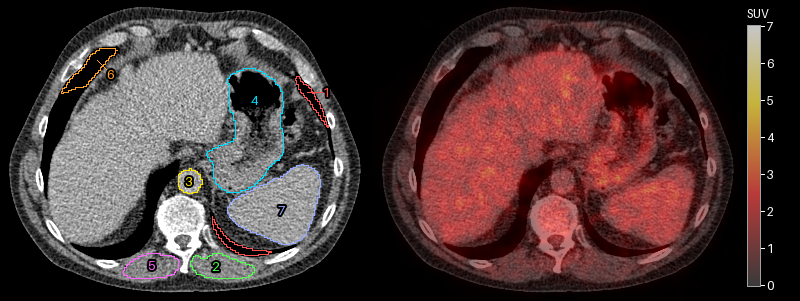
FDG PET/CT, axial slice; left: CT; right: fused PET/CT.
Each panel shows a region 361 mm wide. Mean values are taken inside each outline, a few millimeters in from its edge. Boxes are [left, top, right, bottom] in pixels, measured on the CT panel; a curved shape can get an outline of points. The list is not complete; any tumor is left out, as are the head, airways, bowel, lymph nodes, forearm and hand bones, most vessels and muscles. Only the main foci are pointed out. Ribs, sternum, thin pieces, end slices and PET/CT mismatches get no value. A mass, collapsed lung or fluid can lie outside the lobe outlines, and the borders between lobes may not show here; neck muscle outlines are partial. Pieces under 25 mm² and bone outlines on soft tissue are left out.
Lower chest and upper abdomen.
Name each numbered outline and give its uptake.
1: left lower lobe
2: left deep back muscles, SUVmean about 0.9
3: aorta, SUVmean about 1.4
4: stomach, SUVmean about 1.7
5: right deep back muscles, SUVmean about 0.9
6: right middle lobe
7: spleen, SUVmean about 2.1
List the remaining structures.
Liver: [49, 53, 228, 243]; SUVmean about 2.0
Right lower lobe: outline 173,162 177,162 177,172 158,194 151,232 142,246 132,254 117,258 93,257 76,247 105,248 126,241 143,221 150,179 156,171 and outline 76,88 83,90 72,105 60,137 52,148 46,183 41,167 50,113 59,94; SUVmean about 0.6
Inferior vena cava: [143, 148, 166, 164]; SUVmean about 1.5
Vertebrae (parts of two levels): [158, 194, 203, 247] and [167, 245, 197, 272]
Right ribs: [61, 61, 80, 81] and [39, 118, 46, 137] and [36, 170, 43, 190] and [47, 221, 63, 241] and [98, 261, 117, 267]
Left ribs: [327, 113, 334, 129] and [335, 159, 342, 175] and [321, 205, 334, 227] and [203, 226, 214, 245] and [264, 248, 297, 263]